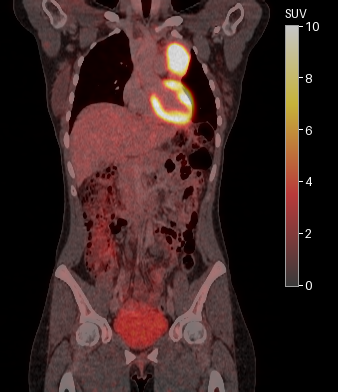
FDG PET/CT, coronal reformat; fused image.
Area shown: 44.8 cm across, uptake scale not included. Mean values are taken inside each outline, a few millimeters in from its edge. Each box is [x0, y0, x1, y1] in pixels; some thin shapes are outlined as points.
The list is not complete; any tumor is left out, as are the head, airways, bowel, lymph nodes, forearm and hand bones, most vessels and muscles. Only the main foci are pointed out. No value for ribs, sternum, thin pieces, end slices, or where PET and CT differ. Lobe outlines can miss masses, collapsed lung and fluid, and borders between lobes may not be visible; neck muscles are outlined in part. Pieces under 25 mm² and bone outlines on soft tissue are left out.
The plane lies in the front part of the trunk.
On this slice:
- Urinary bladder: [114, 313, 166, 346]; peak SUV 4.1 in this picture
- Gallbladder: [98, 161, 108, 170]
- Liver: [70, 103, 179, 185]; SUVmean about 1.9
- Left lower lobe: [196, 101, 216, 127]
- Right lower lobe: outline 77,101 94,102 86,104 75,114 70,128 69,122 73,105
- Right middle lobe: [74, 73, 128, 104]; SUVmean about 0.5
- Left upper lobe: outline 192,53 195,56 195,61 200,64 200,67 202,68 202,72 209,86 209,91 211,92 211,95 214,99 214,115 216,117 214,115 212,103 207,100 205,104 201,104 200,106 198,106 198,99 193,90 190,89 189,86 182,80 190,72; SUVmean about 0.4
- Right upper lobe: [80, 32, 131, 74]; SUVmean about 0.5
- Pancreas: outline 151,152 165,152 167,158 162,161 158,168 154,168 152,164 142,166 133,162 131,165 134,171 133,188 131,192 125,192 121,188 119,181 121,169 126,163 130,163 132,159 141,158; SUVmean about 1.5
- Stomach: [168, 126, 193, 149]; SUVmean about 1.4
- Left thyroid lobe: [150, 0, 159, 16]
- Right thyroid lobe: [131, 0, 141, 14]; SUVmean about 1.3
- Myocardium: outline 162,81 176,81 181,84 189,99 192,112 189,119 184,123 162,121 151,110 149,96 152,96 156,106 163,114 174,120 180,120 187,112 187,105 181,92 174,85 165,85; SUVmean about 8.4
- Right atrium: [121, 75, 148, 112]; SUVmean about 1.2
- Left ventricle: [151, 83, 186, 119]; SUVmean about 3.4
- Right ventricle: [139, 101, 160, 123]; SUVmean about 1.6
- Aorta: [137, 41, 159, 91] and [145, 221, 152, 241]; SUVmean about 1.4
- Left iliac artery: [168, 285, 172, 297]
- Right iliac artery: [113, 276, 122, 295]
- Left iliac vein: [167, 298, 173, 314]
- Right iliac vein: [109, 296, 117, 312]
- Inferior vena cava: [134, 223, 136, 228]
- Portal and splenic vein: [132, 163, 153, 172]
- Pulmonary artery: [153, 56, 166, 74]; SUVmean about 1.3
- Left gluteus medius: [210, 278, 228, 327]; SUVmean about 0.6
- Right gluteus medius: [49, 289, 63, 333]; SUVmean about 0.6
- Left gluteus minimus: [205, 283, 217, 329]; SUVmean about 0.7
- Right gluteus minimus: [62, 281, 75, 323]; SUVmean about 0.6
- Left iliopsoas: [173, 266, 211, 312] and [199, 351, 205, 361]; SUVmean about 0.7
- Right iliopsoas: [74, 272, 111, 314] and [76, 351, 84, 365]; SUVmean about 0.8
- Left ilium and acetabulum: outline 217,261 223,264 225,271 209,283 202,302 202,308 200,309 200,320 185,322 181,326 181,337 178,340 172,340 168,337 170,326 177,317 183,315 191,307 196,294 206,282 210,270; SUVmean about 1.2
- Left pubic bone: [147, 349, 156, 361]
- Right ilium and acetabulum: outline 60,264 64,264 84,294 89,307 97,315 103,317 108,324 111,338 106,342 102,342 102,332 98,327 97,329 91,323 80,322 81,313 70,285 55,275; SUVmean about 1.1
- Right pubic bone: [124, 351, 134, 363]
- Left clavicle: outline 171,17 180,17 181,22 178,23 177,25 168,25 167,23 166,25 162,25 159,31 156,31 156,28 161,26 162,24 166,22 167,19 170,19; SUVmean about 0.7
- Right clavicle: [105, 11, 117, 22]
- Left femur: [184, 321, 205, 344] and [207, 369, 223, 391]; SUVmean about 0.5
- Right femur: [76, 323, 98, 346] and [59, 371, 74, 391]; SUVmean about 0.5
- Left humerus: [222, 4, 242, 35]; SUVmean about 0.6
- Right humerus: [42, 0, 65, 27]; SUVmean about 0.6
- Right ribs: [109, 28, 119, 35] and [90, 43, 95, 48] and [78, 56, 83, 67] and [74, 75, 77, 85] and [70, 94, 73, 102] and [66, 113, 70, 121] and [64, 133, 68, 147] and [68, 161, 73, 177] and [71, 186, 75, 194]
- Left ribs: [171, 30, 181, 37] and [193, 47, 195, 53] and [203, 64, 206, 72] and [209, 81, 213, 91] and [215, 99, 218, 108] and [217, 116, 220, 125] and [215, 135, 219, 147] and [210, 165, 214, 179]
Increased uptake in or close to the urinary bladder lies at [132, 332, 134, 335] and [142, 330, 144, 333]; highest among them: peak SUV 4.1 in this picture.
An area of increased uptake lies in the chest, left of the midline, next to the left upper lobe and the pulmonary artery, covering [164, 41, 190, 78]; peak over SUV 10, where the scale ends.